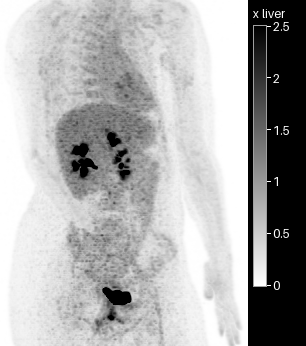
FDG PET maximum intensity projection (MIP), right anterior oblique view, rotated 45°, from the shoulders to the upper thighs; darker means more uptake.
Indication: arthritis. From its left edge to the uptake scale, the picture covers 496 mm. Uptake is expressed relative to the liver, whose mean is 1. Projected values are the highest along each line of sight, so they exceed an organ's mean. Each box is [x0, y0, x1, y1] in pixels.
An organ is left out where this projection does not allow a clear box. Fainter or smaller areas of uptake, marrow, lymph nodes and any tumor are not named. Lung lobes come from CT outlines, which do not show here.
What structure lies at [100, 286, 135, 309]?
Urinary bladder, peak above 2.5 times the liver's mean, the top of the scale.
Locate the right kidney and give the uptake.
At [63, 133, 102, 184]; peak above 2.5 times the liver's mean, the top of the scale.
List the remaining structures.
Liver: [54, 101, 159, 199]; projected value about 1.2 x the liver's mean
Left kidney: [101, 121, 136, 184]; peak above 2.5 times the liver's mean, the top of the scale
Heart: [90, 59, 156, 115]; peak uptake 1.8 times the liver's mean
Further areas of uptake project over the abdomen or pelvis at [106, 308, 116, 320]; peak above 2.5 times the liver's mean, the top of the scale.